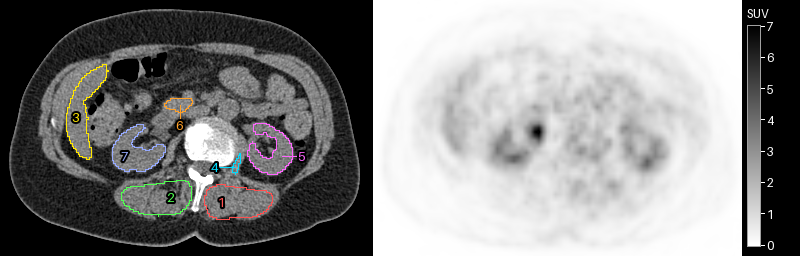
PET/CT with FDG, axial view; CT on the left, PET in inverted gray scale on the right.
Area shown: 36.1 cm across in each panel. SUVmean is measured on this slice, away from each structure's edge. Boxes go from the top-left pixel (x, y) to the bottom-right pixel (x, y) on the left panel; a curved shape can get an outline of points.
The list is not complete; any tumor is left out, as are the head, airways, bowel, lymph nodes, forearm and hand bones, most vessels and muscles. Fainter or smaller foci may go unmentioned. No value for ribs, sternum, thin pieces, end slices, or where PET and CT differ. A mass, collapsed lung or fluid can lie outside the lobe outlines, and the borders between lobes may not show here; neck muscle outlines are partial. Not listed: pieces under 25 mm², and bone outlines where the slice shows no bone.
The slice passes through the abdomen.
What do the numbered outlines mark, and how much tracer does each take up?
1: left deep back muscles, SUVmean 1.1
2: right deep back muscles, SUVmean 0.7
3: liver, SUVmean 1.9
4: left psoas
5: left kidney, SUVmean 2.8
6: pancreas, SUVmean 1.7
7: right kidney, SUVmean 2.9
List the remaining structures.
Aorta: (218, 98) to (238, 119); SUVmean 1.9
Inferior vena cava: (187, 107) to (208, 117)
Right psoas: (166, 140) to (175, 162)
Vertebra: (186, 126) to (232, 165) and outline (190, 169) (201, 177) (209, 175) (212, 178) (212, 182) (203, 187) (195, 211) (192, 206) (196, 194) (196, 181) (190, 177); SUVmean 1.7
On PET there is increased uptake at (138, 156) to (145, 161) and (158, 124) to (169, 140), in or next to the right kidney (highest among them: peak above SUV 7, the top of the scale).